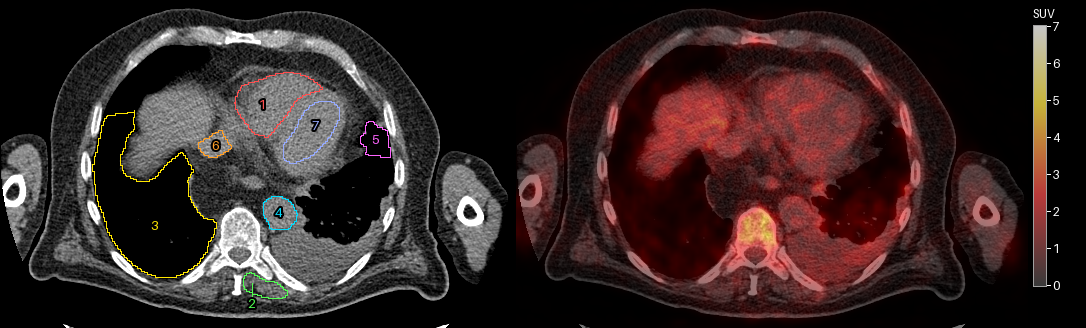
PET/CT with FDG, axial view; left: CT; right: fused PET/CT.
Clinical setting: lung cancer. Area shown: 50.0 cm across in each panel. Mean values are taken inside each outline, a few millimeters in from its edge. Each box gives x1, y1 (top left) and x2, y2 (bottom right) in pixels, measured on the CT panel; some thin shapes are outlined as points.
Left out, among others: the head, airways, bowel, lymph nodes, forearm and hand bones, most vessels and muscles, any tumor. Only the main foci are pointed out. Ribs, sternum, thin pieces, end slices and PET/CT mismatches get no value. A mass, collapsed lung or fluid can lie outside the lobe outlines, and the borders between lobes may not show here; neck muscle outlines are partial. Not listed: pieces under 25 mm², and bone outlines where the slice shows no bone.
Level of the lung bases and upper abdomen.
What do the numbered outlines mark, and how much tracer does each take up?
1: right ventricle, SUVmean 1.6
2: left deep back muscles, SUVmean 0.8
3: right lower lobe, SUVmean 0.7
4: aorta, SUVmean 1.5
5: left upper lobe
6: inferior vena cava, SUVmean 1.8
7: left ventricle, SUVmean 1.4
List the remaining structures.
Liver: x1=131 y1=89 x2=210 y2=169; SUVmean 2.3
Left lower lobe: x1=297 y1=155 x2=393 y2=244; SUVmean 0.9
Right middle lobe: x1=106 y1=45 x2=207 y2=115; SUVmean 0.5
Myocardium: outline 323,89 336,93 347,105 344,134 322,168 308,175 289,174 272,157 268,138 298,99; SUVmean 1.3
Right atrium: x1=217 y1=109 x2=253 y2=148; SUVmean 1.6
Right deep back muscles: x1=191 y1=270 x2=233 y2=297; SUVmean 0.9
Left humerus: x1=457 y1=196 x2=483 y2=226; SUVmean 1.2
Right humerus: x1=3 y1=174 x2=25 y2=207; SUVmean 1.1
Sternum: x1=224 y1=32 x2=260 y2=43
Vertebrae (parts of two levels): x1=209 y1=209 x2=271 y2=278 and x1=232 y1=275 x2=240 y2=294; SUVmean 3.4
Right ribs: x1=92 y1=105 x2=100 y2=135 and x1=81 y1=153 x2=91 y2=179 and x1=88 y1=201 x2=99 y2=222 and x1=183 y1=246 x2=217 y2=281 and x1=112 y1=252 x2=149 y2=283
Left ribs: x1=348 y1=65 x2=364 y2=88 and x1=385 y1=105 x2=394 y2=136 and x1=394 y1=161 x2=403 y2=186 and x1=383 y1=208 x2=393 y2=230 and outline 266,248 278,266 304,286 304,289 291,286 279,278 263,256 and x1=337 y1=254 x2=369 y2=284